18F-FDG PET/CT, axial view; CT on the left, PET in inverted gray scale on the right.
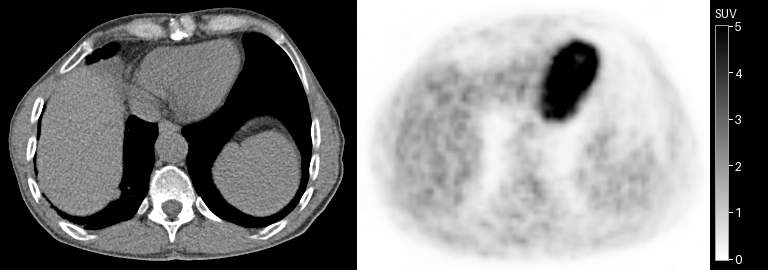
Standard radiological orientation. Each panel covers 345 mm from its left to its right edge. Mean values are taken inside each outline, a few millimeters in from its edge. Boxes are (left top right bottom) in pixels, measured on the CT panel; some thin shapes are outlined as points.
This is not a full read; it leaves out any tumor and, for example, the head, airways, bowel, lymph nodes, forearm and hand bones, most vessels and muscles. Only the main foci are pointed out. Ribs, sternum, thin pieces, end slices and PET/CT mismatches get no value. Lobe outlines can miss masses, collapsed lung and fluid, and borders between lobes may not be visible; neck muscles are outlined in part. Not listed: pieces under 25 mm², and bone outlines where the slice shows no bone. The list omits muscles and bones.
Lower chest and upper abdomen.
| Structure | Location | Uptake |
|---|---|---|
| liver | (38 67 123 214) | SUVmean 1.7 |
| left lower lobe | outline 279,86 302,89 305,95 311,122 308,178 302,195 288,214 269,225 247,228 216,215 196,191 187,165 190,142 182,130 211,118 226,102 | SUVmean 0.4, well below the liver |
| right lower lobe | outline 130,116 157,126 157,137 152,144 154,161 145,197 131,217 112,225 92,229 70,222 58,210 72,216 94,215 118,195 124,172 124,133 | SUVmean 0.4, well below the liver |
| right middle lobe | (87 44 117 63) | - |
| left upper lobe | (227 33 302 101) | SUVmean 0.4, well below the liver |
| spleen | (215 133 298 214) | SUVmean 1.2, below the liver |
| myocardium | (175 41 241 118) | SUVmean 4.8, well above the liver |
| right atrium | (129 86 154 105) | - |
| left ventricle | (202 47 235 95) | above SUV 5, the top of the scale |
| right ventricle | (139 42 214 97) | SUVmean 1.8, similar to the liver |
| aorta | (155 132 188 161) | SUVmean 0.9, below the liver |
| inferior vena cava | (130 101 160 121) | - |